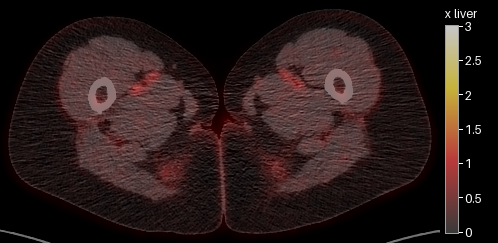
PET/CT with FDG, axial view; PET fused with CT.
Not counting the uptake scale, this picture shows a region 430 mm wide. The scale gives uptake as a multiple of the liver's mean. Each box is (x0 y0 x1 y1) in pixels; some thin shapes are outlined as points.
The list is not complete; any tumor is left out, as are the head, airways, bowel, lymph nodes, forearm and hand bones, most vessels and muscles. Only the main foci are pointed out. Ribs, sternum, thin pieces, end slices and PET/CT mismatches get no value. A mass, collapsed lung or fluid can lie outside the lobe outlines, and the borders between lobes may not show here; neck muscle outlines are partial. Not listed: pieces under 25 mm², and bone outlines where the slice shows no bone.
Level of the upper thighs, below the pelvic bones.
[{"structure": "left gluteus maximus", "location": "(291 120 364 188)", "uptake": "mean uptake 0.2 times the liver's"}, {"structure": "right gluteus maximus", "location": "(79 132 161 194)", "uptake": "mean uptake 0.2 times the liver's"}, {"structure": "left femur", "location": "(324 68 352 103)", "uptake": "mean uptake 0.3 times the liver's"}, {"structure": "right femur", "location": "(88 77 115 113)", "uptake": "mean uptake 0.3 times the liver's"}]